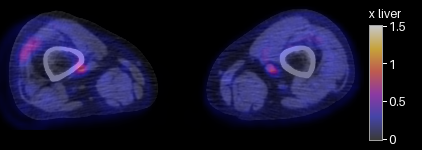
[18F]FDG PET/CT, transverse slice; PET fused with CT.
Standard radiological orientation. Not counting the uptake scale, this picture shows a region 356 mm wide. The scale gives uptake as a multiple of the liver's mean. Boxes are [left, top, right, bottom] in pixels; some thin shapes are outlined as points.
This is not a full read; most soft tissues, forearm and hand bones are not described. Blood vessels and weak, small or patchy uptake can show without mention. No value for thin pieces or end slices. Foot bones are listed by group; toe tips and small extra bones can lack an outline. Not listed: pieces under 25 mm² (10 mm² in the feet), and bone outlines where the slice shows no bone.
Thighs.
Left femur [280, 45, 314, 78]: mean uptake 0.1 times the liver's. Right femur [43, 46, 83, 80]: mean uptake 0.2 times the liver's.